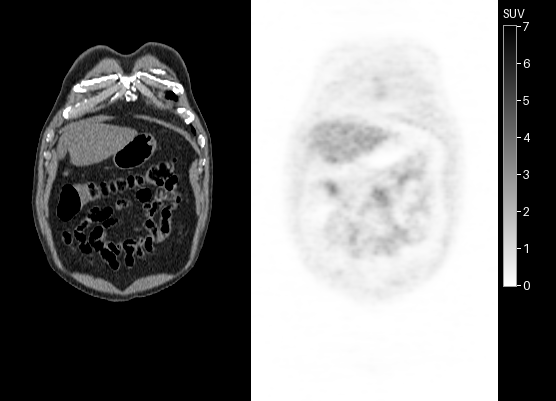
[18F]FDG PET/CT, coronal view; left: CT; right: PET, darker meaning more uptake.
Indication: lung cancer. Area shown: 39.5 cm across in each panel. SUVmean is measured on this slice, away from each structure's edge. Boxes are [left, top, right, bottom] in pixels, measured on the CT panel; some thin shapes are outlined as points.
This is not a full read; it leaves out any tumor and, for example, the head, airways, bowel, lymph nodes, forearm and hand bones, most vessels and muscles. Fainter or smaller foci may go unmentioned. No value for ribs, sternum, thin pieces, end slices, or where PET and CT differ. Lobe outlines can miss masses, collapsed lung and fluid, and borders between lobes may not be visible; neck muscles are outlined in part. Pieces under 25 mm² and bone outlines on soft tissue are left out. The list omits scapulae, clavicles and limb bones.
The plane lies in the front part of the trunk.
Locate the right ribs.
At [73, 81, 86, 91] and [63, 109, 69, 117].
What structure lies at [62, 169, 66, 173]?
Gallbladder.
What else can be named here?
Sternum: [119, 73, 135, 95]
Left ribs: [168, 82, 182, 93] and [185, 111, 193, 123] and [199, 135, 203, 143]
Liver: [55, 118, 138, 164]; SUVmean about 1.9
Right middle lobe: [80, 92, 89, 96]
Stomach: [113, 131, 158, 168]; SUVmean about 0.4
Left upper lobe: [164, 88, 178, 98] and [192, 126, 196, 134]